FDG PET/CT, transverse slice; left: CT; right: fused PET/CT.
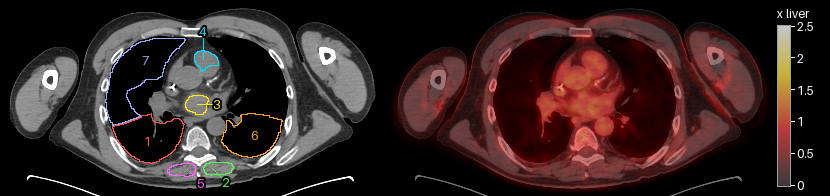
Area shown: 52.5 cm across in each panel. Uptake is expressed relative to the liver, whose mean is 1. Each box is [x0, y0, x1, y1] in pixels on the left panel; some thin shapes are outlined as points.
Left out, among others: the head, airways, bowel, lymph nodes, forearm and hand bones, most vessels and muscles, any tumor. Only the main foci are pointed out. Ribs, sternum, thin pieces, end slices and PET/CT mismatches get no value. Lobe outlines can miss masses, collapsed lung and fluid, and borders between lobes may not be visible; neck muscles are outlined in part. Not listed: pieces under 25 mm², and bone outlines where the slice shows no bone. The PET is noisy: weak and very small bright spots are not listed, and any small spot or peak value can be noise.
The slice passes through the chest.
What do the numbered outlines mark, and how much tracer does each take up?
1: lower lobe of the right lung, about 0.3 x liver
2: left paraspinal muscles, about 0.5 x liver
3: left atrium, about 1.0 x liver
4: top of the right ventricular outflow tract or start of the pulmonary artery, about 0.9 x liver
5: right paraspinal muscles, about 0.4 x liver
6: lower lobe of the left lung, about 0.3 x liver
7: upper lobe of the right lung, about 0.2 x liver
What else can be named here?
Middle lobe of the right lung: [127, 77, 161, 114]
Upper lobe of the left lung: [208, 37, 286, 119]; about 0.2 x liver
Right atrium: [167, 61, 178, 78]
Aorta: [175, 66, 201, 88] and [206, 117, 225, 135]; about 1.0 x liver
Pulmonary artery: [155, 102, 173, 112] and [203, 66, 217, 75]
Left humerus: [319, 47, 335, 64]; about 0.4 x liver
Right humerus: [42, 70, 57, 89]; about 0.2 x liver
Left scapula: [278, 148, 295, 164]
Sternum: [181, 27, 203, 36]
Vertebra: [186, 127, 209, 150] and [184, 154, 215, 165]; about 0.9 x liver
Right ribs: [110, 49, 121, 63] and [102, 79, 107, 90] and [99, 106, 106, 123] and outline 110,138 113,138 119,144 128,160 138,168 120,156 111,143
Left ribs: [269, 50, 283, 67] and [287, 86, 293, 98] and [285, 116, 290, 135] and outline 276,146 279,146 279,148 270,160 256,167 249,165 256,164 261,157 270,152